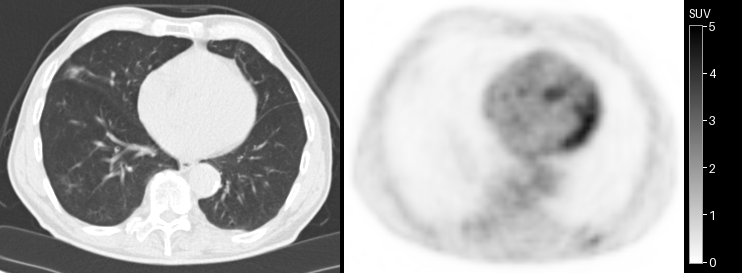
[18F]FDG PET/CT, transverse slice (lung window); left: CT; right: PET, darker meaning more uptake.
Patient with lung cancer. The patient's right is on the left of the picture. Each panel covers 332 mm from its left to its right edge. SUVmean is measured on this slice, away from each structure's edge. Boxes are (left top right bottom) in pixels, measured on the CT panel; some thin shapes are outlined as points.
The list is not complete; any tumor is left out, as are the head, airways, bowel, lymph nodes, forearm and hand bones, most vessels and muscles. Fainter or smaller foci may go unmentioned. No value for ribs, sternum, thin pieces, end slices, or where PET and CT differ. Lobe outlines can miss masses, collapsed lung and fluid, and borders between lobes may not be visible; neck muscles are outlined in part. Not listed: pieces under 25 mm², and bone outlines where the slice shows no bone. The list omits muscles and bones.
Thoracic level.
On this slice:
- Left lower lobe: (198 103 306 230); SUVmean about 0.3
- Right lower lobe: (39 85 178 226); SUVmean about 0.3
- Right middle lobe: (50 29 192 119); SUVmean about 0.3
- Left upper lobe: outline 224,39 250,43 286,77 298,102 279,105 256,119 259,100 254,86 242,75 233,59 210,52 204,44 208,40; SUVmean about 0.3
- Myocardium: outline 233,74 244,77 257,93 257,119 246,138 218,149 218,142 235,133 247,118 247,94 240,85 231,85 210,101 196,97 208,86; SUVmean about 3.4
- Left atrium: (161 122 217 155); SUVmean about 1.8
- Right atrium: (138 70 173 132); SUVmean about 1.8
- Left ventricle: (187 86 247 141); SUVmean about 2.3
- Right ventricle: (168 51 233 92); SUVmean about 1.9
- Aorta: (190 163 218 196); SUVmean about 1.8